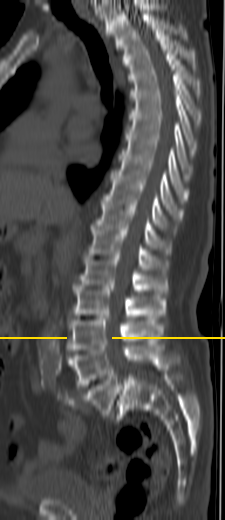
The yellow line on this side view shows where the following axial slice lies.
The slice is at L3.
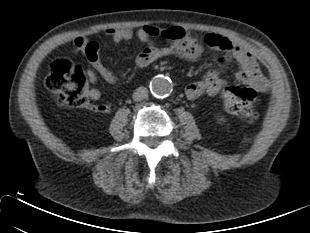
CT, axial slice, soft-tissue window.
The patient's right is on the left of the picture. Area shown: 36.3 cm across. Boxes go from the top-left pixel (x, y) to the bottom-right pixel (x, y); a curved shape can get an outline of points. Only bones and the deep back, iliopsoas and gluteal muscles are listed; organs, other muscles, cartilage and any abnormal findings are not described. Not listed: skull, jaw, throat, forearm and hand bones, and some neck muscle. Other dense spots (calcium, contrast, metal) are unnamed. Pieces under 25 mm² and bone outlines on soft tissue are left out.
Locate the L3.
Outline (150, 107) (162, 110) (171, 126) (167, 134) (139, 135) (137, 138) (140, 144) (151, 150) (164, 145) (169, 152) (163, 154) (154, 166) (152, 182) (149, 181) (151, 169) (147, 158) (143, 153) (138, 153) (136, 147) (111, 150) (133, 140) (139, 111).
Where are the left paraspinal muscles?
At (158, 154) to (208, 201).
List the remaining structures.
Right paraspinal muscles: (94, 155) to (145, 199)
Left psoas muscle: (176, 110) to (197, 141)
Right psoas muscle: (111, 109) to (128, 139)
Part of L4: (166, 141) to (177, 155)